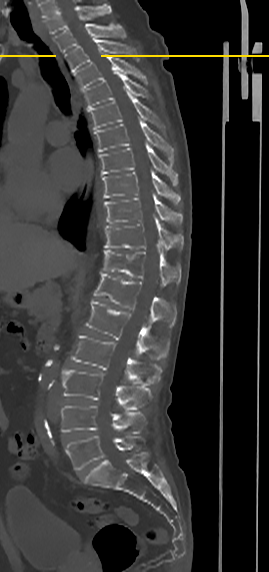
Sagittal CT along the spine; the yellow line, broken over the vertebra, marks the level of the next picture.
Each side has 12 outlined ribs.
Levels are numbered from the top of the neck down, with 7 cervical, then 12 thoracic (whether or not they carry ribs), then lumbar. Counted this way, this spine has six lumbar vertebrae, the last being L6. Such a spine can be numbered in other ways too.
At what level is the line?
Level: T3.
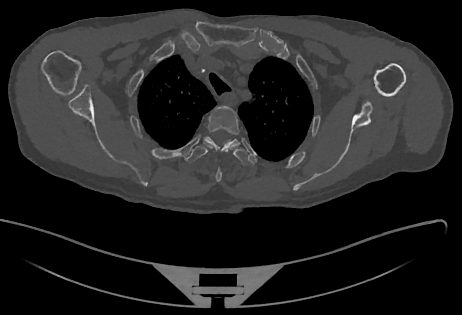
CT, axial slice, bone window.
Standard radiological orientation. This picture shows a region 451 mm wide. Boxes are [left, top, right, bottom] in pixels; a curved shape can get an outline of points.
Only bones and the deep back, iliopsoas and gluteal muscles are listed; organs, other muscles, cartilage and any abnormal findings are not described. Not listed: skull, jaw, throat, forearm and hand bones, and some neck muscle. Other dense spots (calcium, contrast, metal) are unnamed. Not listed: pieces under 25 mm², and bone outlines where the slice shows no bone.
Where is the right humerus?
At [42, 51, 79, 94].
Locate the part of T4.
Outline 207,137 220,149 234,138 237,147 246,152 251,163 246,165 233,154 218,154 213,150 191,162 184,159.
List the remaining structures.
Right scapula: outline 85,85 90,92 97,136 105,150 115,160 133,166 140,179 147,183 145,185 128,165 115,162 103,151 91,123 77,116 69,107 69,98
Right 4th rib: outline 199,136 198,142 184,156 161,159 154,156 153,150 155,149 178,149
T3 vertebra: [207, 106, 239, 134] and [215, 172, 220, 182]
Left scapula: outline 367,103 372,106 369,112 371,120 365,127 356,128 352,132 348,151 342,160 328,173 295,190 297,184 328,171 337,163 349,142 353,117 362,114
Left deep back muscles: [223, 158, 252, 182]
Right 2nd rib: [128, 72, 142, 97]
Sternum: [195, 22, 257, 47]
Right 3rd rib: [131, 116, 142, 138]
Right deep back muscles: [183, 155, 215, 182]
Left humerus: [375, 63, 406, 96]
Left 4th rib: [282, 152, 304, 168] and [240, 138, 256, 161]
Left 1st rib: [258, 30, 290, 60]
Left 3rd rib: [311, 116, 319, 137]
Right 1st rib: [150, 40, 175, 63]
Right clavicle: [186, 32, 199, 50]
Left 2nd rib: [297, 56, 316, 89]